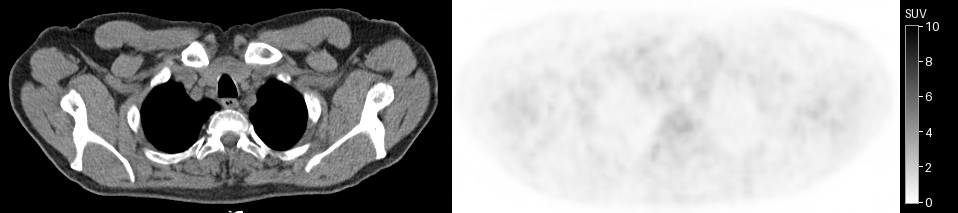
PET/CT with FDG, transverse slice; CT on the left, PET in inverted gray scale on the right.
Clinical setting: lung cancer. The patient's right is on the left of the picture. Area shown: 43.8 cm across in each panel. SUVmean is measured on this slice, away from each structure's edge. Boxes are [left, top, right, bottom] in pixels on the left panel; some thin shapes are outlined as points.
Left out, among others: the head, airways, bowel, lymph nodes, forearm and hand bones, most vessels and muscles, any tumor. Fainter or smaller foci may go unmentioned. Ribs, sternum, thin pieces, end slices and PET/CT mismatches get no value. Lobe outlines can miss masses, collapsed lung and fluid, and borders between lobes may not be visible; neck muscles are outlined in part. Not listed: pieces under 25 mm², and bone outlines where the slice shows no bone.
Level of the thoracic inlet.
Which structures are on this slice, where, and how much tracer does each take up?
On this slice:
- Left upper lobe: [249, 80, 305, 148]; SUVmean about 0.5
- Right upper lobe: [142, 82, 217, 152]; SUVmean about 0.5
- Left thyroid lobe: [226, 62, 249, 82]; SUVmean about 1.1
- Right thyroid lobe: [202, 62, 225, 85]; SUVmean about 1.2
- Left deep back muscles: [232, 153, 261, 176]; SUVmean about 0.9
- Right deep back muscles: [189, 153, 224, 178]; SUVmean about 0.9
- Left clavicle: [246, 43, 281, 63]; SUVmean about 1.4
- Right clavicle: [180, 43, 207, 66]; SUVmean about 1.5
- Left scapula: outline 378,83 390,86 393,93 392,100 376,114 385,130 385,154 377,157 371,139 361,132 344,140 308,169 312,159 327,152 357,125 367,94; SUVmean about 1.2
- Right scapula: outline 71,90 80,95 91,130 128,163 132,178 113,151 94,142 84,147 81,168 72,167 76,155 72,137 75,120 60,104 62,97; SUVmean about 1.2
- Vertebrae (parts of two levels): [209, 109, 247, 133] and [197, 134, 222, 159] and [237, 134, 264, 158]; SUVmean about 1.9
- Right ribs: [151, 60, 172, 87] and [128, 108, 139, 132] and outline 204,137 196,151 176,162 155,161 146,155 146,151 160,154 184,153
- Left ribs: [277, 76, 290, 82] and [305, 96, 319, 121] and [248, 126, 270, 153] and [277, 145, 308, 159]